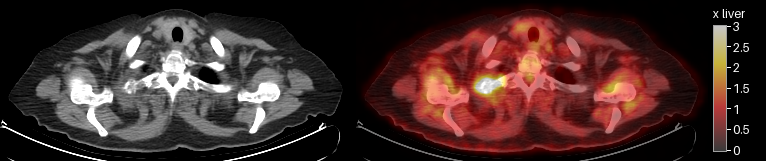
18F-FDG PET/CT, axial slice; left: CT; right: fused PET/CT.
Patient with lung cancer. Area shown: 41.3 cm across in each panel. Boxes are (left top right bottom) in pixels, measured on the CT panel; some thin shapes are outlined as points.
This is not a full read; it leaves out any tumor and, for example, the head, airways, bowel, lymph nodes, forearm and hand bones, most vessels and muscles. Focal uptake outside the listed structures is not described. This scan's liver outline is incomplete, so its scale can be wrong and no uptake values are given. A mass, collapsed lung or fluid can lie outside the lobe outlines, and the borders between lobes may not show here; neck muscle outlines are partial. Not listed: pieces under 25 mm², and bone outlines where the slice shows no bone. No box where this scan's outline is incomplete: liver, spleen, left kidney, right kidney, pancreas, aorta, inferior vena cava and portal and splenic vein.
Lower neck and top of the chest.
[{"structure": "upper lobe of the left lung", "location": "(202 70 214 82)"}, {"structure": "left lobe of the thyroid", "location": "(176 22 193 44)"}, {"structure": "right lobe of the thyroid", "location": "(161 21 176 41)"}, {"structure": "left paraspinal muscles", "location": "(176 89 196 111)"}, {"structure": "right paraspinal muscles", "location": "(148 89 168 111)"}, {"structure": "left clavicle", "location": "(212 39 223 56)"}, {"structure": "right clavicle", "location": "(127 38 138 57)"}, {"structure": "left humerus", "location": "(264 80 278 86)"}, {"structure": "right humerus", "location": "(69 77 88 93)"}, {"structure": "left scapula", "location": "outline 262,83 275,85 279,94 274,100 262,104 264,118 257,129 251,132 256,106 240,99 238,94 241,90 253,93"}, {"structure": "right scapula", "location": "outline 89,86 96,94 105,89 112,92 111,99 99,104 94,110 96,120 106,132 103,135 88,120 88,107 74,102 70,96 72,92 83,94"}, {"structure": "vertebrae (parts of two levels)", "location": "(162 54 184 72) and (148 74 196 90) and (169 89 176 100)"}, {"structure": "right ribs", "location": "(130 60 143 68) and outline 151,73 155,75 147,85 140,85 130,92 125,88 127,83 139,81 146,78"}, {"structure": "left ribs", "location": "(207 63 221 70) and outline 190,76 194,76 205,83 229,86 229,89 224,92 203,89"}]